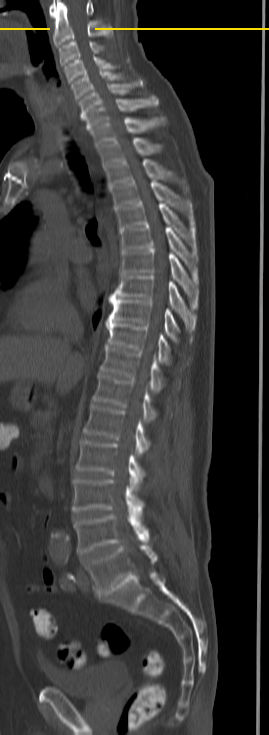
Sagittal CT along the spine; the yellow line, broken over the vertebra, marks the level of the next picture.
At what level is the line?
The line runs through the body of C2.
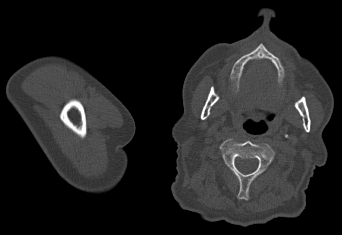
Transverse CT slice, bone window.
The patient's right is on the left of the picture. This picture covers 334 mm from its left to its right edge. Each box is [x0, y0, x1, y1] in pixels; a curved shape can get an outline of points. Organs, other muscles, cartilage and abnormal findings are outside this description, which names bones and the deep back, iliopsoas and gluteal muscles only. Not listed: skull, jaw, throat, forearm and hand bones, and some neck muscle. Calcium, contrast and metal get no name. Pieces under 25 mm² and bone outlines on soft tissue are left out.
C2 vertebra: [219, 139, 274, 199]. Right humerus: [60, 98, 86, 138].